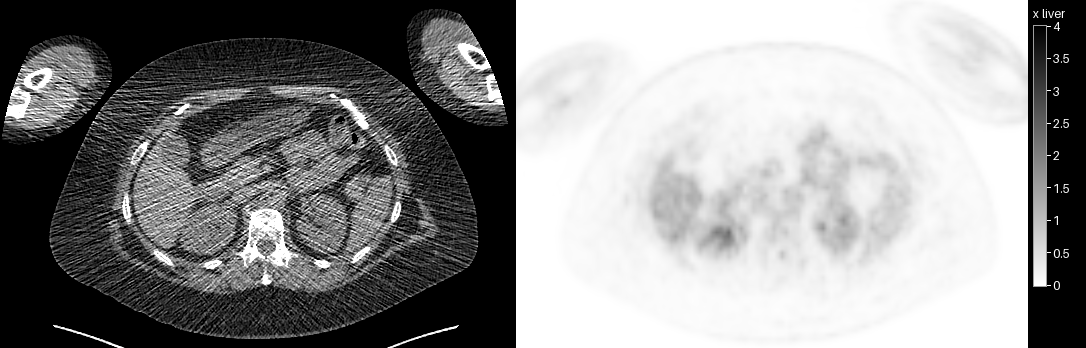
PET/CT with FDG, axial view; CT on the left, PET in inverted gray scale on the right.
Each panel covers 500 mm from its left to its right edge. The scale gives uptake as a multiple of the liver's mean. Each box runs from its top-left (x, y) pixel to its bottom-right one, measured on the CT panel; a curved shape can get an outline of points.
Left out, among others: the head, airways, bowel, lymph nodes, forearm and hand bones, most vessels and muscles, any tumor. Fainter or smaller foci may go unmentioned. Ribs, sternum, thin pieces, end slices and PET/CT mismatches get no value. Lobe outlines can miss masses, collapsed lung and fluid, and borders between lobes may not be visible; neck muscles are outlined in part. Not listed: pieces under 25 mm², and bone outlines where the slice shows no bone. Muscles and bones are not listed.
Abdominal level.
Structures:
Gallbladder: (163, 135) to (189, 166); mean uptake 0.5 times the liver's
Left kidney: (296, 195) to (346, 252); mean uptake 1.1 times the liver's
Right kidney: (181, 207) to (237, 254); mean uptake 1.2 times the liver's
Liver: (133, 121) to (205, 248); here 0.9 times the whole liver's mean
Pancreas: (224, 155) to (258, 186); mean uptake 0.6 times the liver's
Spleen: (347, 175) to (392, 252); mean uptake 0.7 times the liver's
Stomach: (204, 104) to (311, 162); mean uptake 0.2 times the liver's
Aorta: (265, 184) to (286, 205); mean uptake 0.8 times the liver's
Inferior vena cava: (232, 186) to (255, 202); mean uptake 0.7 times the liver's
Increased uptake in or close to the right kidney lies at (208, 231) to (213, 238); peak uptake 2.3 times the liver's mean.